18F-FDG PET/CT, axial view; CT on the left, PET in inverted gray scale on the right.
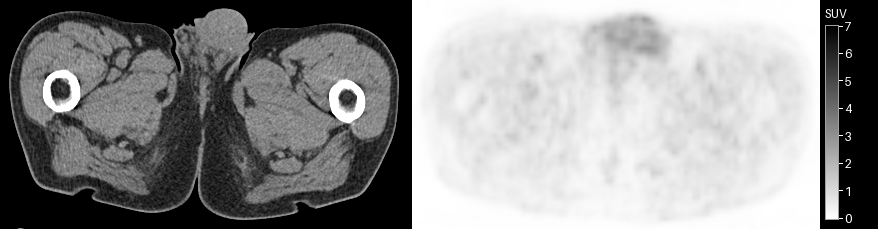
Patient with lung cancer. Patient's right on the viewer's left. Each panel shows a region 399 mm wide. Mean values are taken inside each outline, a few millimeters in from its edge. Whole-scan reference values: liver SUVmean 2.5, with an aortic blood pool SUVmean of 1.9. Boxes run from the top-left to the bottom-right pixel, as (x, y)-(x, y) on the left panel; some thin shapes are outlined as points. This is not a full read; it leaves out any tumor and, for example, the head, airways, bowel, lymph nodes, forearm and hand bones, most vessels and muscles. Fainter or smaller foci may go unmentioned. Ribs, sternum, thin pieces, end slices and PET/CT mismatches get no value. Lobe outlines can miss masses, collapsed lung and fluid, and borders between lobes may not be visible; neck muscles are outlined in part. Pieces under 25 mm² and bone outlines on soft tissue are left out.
Upper thighs.
| Structure | Location | Uptake |
|---|---|---|
| left gluteus maximus | (264, 138)-(348, 194) | mean SUV 0.7 |
| right gluteus maximus | (51, 129)-(140, 188) | mean SUV 0.6 |
| left femur | (329, 79)-(365, 122) | mean SUV 0.5 |
| right femur | (43, 69)-(80, 111) | mean SUV 0.7 |